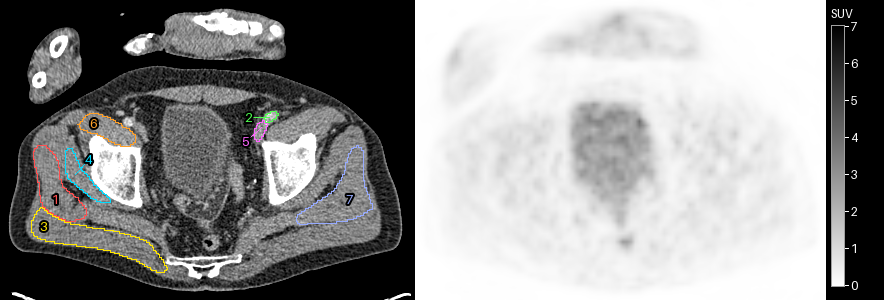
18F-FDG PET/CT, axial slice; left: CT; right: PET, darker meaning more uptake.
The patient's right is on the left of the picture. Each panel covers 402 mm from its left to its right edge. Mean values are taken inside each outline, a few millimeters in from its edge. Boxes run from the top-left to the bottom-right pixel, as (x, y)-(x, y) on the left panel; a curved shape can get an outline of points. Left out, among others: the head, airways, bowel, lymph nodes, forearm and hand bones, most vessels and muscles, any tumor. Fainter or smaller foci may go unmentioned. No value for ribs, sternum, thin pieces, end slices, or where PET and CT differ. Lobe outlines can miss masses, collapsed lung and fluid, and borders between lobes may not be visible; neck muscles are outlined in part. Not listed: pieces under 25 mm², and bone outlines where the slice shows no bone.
The slice passes through the pelvis.
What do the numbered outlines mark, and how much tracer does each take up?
1: right gluteus medius, SUVmean about 0.6
2: left external iliac or femoral artery
3: right gluteus maximus, SUVmean about 0.4
4: right gluteus minimus, SUVmean about 0.6
5: left external iliac or femoral vein
6: right iliopsoas, SUVmean about 0.8
7: left gluteus medius, SUVmean about 0.5
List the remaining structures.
Urinary bladder: (162, 105)-(230, 190); peak SUV 3.9 in this picture
Right external iliac or femoral artery: (123, 117)-(133, 126)
Right external iliac or femoral vein: (133, 122)-(146, 136)
Left gluteus maximus: outline (370, 210) (375, 213) (376, 229) (366, 238) (305, 250) (261, 272) (251, 273) (244, 269) (245, 262) (257, 250) (285, 234) (347, 222); SUVmean about 0.5
Left gluteus minimus: outline (337, 139) (346, 140) (346, 149) (335, 175) (309, 201) (299, 201); SUVmean about 0.7
Left iliopsoas: (268, 110)-(330, 139); SUVmean about 0.7
Left ilium and acetabulum: (262, 133)-(315, 204); SUVmean about 0.7
Right ilium and acetabulum: (90, 136)-(141, 207); SUVmean about 0.7
Sacrum: (167, 254)-(241, 278); SUVmean about 0.3